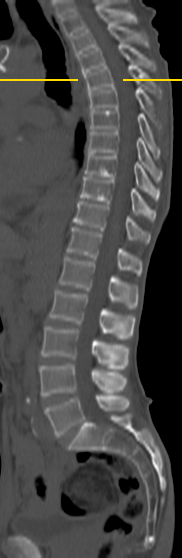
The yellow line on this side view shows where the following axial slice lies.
The line runs through the body of T5.
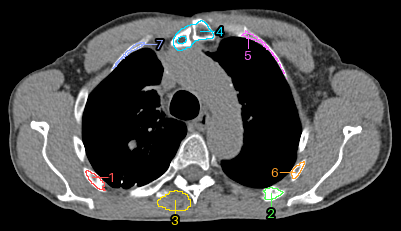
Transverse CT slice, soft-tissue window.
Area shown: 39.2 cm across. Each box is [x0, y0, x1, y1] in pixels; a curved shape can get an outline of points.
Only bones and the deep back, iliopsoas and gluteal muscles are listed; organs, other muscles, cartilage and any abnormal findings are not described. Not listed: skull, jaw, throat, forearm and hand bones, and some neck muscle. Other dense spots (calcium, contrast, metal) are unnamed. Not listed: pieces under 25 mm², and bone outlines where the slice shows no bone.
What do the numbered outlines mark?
1: right 5th rib
2: left 5th rib
3: right deep back muscles
4: sternum
5: left 2nd rib
6: left 4th rib
7: right 2nd rib
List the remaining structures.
T5 vertebra: [175, 134, 208, 169] and outline 209,177 213,179 213,184 206,186 198,193 196,201 194,201 190,193 175,184 175,182 177,184 185,184 186,187 199,185 203,180 207,182
Part of T6: [175, 176, 185, 183] and [157, 190, 167, 195]
Left 3rd rib: [299, 130, 307, 150]
Right 3rd rib: [75, 91, 87, 121]
Right 4th rib: [74, 137, 84, 160]
Right 6th rib: outline 172,162 176,166 176,171 171,178 152,193 134,195 135,190 162,176
Left scapula: outline 346,126 359,126 360,131 347,139 338,165 315,189 320,199 314,202 297,200 288,204 290,198 310,190 336,163
Right scapula: outline 33,121 42,121 48,125 46,157 64,178 70,190 78,197 91,199 92,206 81,200 63,200 59,197 66,192 65,183 45,160 42,153 44,138 31,126
Left deep back muscles: [200, 188, 233, 210]